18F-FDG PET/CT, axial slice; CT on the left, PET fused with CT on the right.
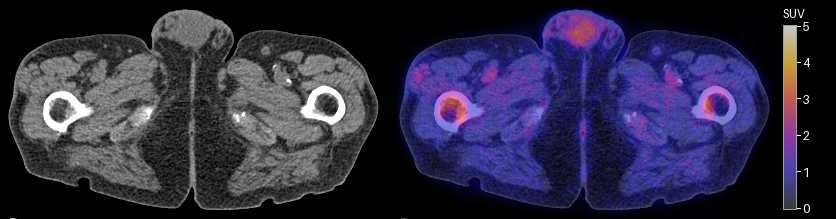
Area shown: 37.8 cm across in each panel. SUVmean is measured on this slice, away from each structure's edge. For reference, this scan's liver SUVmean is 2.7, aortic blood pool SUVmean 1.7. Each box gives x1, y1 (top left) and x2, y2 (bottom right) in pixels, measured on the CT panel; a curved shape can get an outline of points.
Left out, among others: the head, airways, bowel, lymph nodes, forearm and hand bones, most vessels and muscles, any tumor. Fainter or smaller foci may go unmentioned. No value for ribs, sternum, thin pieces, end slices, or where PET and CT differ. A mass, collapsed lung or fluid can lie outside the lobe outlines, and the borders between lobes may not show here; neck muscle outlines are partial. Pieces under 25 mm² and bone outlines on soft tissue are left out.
Pelvic level.
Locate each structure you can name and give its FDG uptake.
On this slice:
Left gluteus maximus: x1=234 y1=146 x2=325 y2=191; SUVmean about 1.0
Right gluteus maximus: x1=63 y1=146 x2=154 y2=187; SUVmean about 0.9
Left ischium: x1=232 y1=112 x2=244 y2=122
Right ischium: x1=138 y1=107 x2=153 y2=122
Left femur: x1=301 y1=86 x2=344 y2=124; SUVmean about 1.7
Right femur: x1=43 y1=91 x2=91 y2=131; SUVmean about 2.2